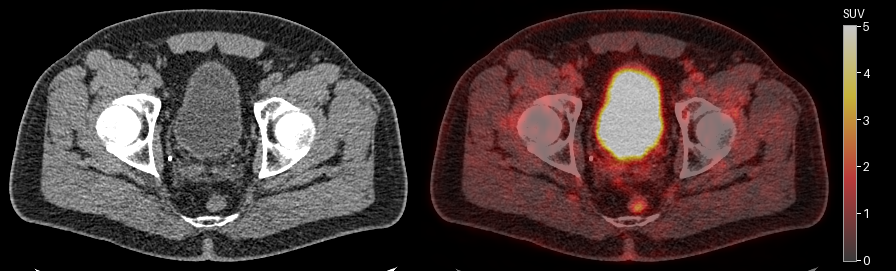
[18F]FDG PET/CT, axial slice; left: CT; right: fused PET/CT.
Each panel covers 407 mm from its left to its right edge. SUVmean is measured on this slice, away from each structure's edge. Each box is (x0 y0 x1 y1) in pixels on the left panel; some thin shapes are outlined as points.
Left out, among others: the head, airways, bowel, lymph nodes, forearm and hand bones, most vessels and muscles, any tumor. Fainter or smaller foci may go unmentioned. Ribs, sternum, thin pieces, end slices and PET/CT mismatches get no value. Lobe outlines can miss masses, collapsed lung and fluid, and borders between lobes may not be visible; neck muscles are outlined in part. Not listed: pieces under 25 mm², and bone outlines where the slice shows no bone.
Pelvis.
Urinary bladder (175 61 241 154): peak above SUV 5, the top of the scale. Left external iliac or femoral artery at (271 72 282 82). Right external iliac or femoral artery at (140 64 152 74). Left external iliac or femoral vein: (259 78 272 92). Right external iliac or femoral vein: (148 70 162 86). Left gluteus maximus (230 169 370 236): SUVmean 0.6. Right gluteus maximus, (45 160 184 237), SUVmean 0.6. Left gluteus medius (324 109 372 177): SUVmean 0.7. Right gluteus medius, (46 93 79 163), SUVmean 0.7. Left gluteus minimus, outline 337,101 344,103 344,120 335,149 321,165 300,171 324,140, SUVmean 0.8. Right gluteus minimus, outline 79,118 84,121 96,145 109,155 109,159 91,154 80,145 74,129, SUVmean 0.8. The left iliopsoas is at (273 70 327 100), SUVmean 0.8. The right iliopsoas is at (97 60 146 91), SUVmean 0.8. Left hip bone around the acetabulum (254 98 309 177): SUVmean 0.6. Right hip bone around the acetabulum, (110 93 159 177), SUVmean 0.7. Sacrum at (183 213 236 226). Left femur (274 110 315 149): SUVmean 0.3. Right femur (96 105 141 146): SUVmean 0.5.